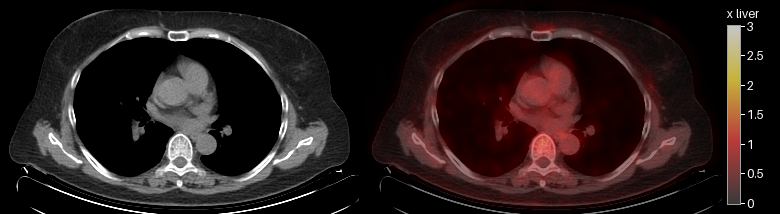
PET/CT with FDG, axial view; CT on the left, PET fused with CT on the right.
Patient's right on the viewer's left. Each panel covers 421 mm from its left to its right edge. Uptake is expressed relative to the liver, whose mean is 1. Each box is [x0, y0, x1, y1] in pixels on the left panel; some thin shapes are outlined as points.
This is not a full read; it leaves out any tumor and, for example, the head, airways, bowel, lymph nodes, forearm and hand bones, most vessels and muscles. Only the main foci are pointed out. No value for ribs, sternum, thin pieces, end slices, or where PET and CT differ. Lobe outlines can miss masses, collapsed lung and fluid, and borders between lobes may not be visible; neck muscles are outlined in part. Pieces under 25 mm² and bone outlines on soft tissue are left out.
Thoracic level.
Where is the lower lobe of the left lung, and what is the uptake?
At [201, 121, 279, 174]; about 0.2 x liver.
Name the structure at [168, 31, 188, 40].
Sternum.
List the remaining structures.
Right paraspinal muscles: [150, 172, 176, 186]; about 0.5 x liver
Lower lobe of the right lung: [75, 109, 172, 176]; about 0.3 x liver
Left paraspinal muscles: [184, 174, 211, 187]; about 0.4 x liver
Left scapula: [274, 138, 311, 162]
Upper lobe of the left lung: [178, 38, 280, 127]; about 0.2 x liver
Upper lobe of the right lung: [107, 38, 175, 79]; about 0.2 x liver
Vertebrae (parts of two levels): [156, 134, 204, 175] and [177, 180, 181, 186]; about 1.1 x liver
Left atrium: [172, 114, 189, 124]
Pulmonary artery: [225, 128, 231, 134]
Left ribs: [233, 42, 267, 72] and [281, 95, 287, 110] and [279, 123, 286, 138] and [239, 153, 273, 180]
Right scapula: [49, 133, 80, 162]
Aorta: [160, 77, 187, 104] and [196, 133, 216, 155]; about 0.8 x liver
Middle lobe of the right lung: [74, 51, 152, 117]; about 0.3 x liver
Right ribs: [111, 34, 129, 45] and [72, 72, 79, 87] and [69, 107, 75, 126] and [82, 149, 115, 179]
Right ventricular outflow tract where it becomes the main pulmonary artery: [181, 62, 207, 95]; about 0.7 x liver